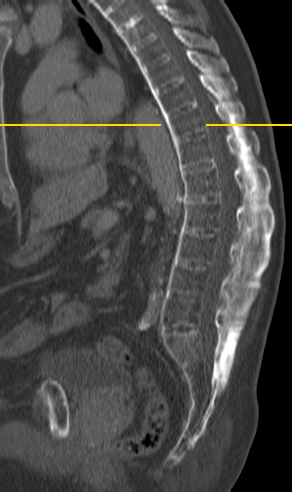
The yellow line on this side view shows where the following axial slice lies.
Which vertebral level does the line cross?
The line crosses the T11 vertebral body.
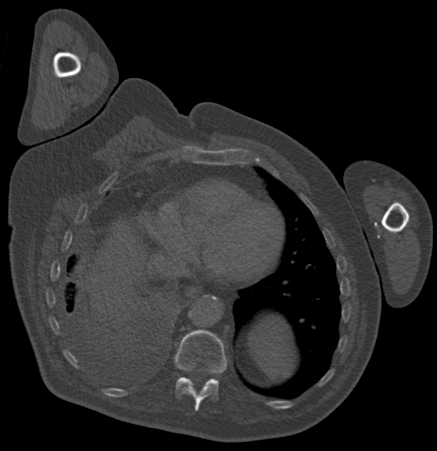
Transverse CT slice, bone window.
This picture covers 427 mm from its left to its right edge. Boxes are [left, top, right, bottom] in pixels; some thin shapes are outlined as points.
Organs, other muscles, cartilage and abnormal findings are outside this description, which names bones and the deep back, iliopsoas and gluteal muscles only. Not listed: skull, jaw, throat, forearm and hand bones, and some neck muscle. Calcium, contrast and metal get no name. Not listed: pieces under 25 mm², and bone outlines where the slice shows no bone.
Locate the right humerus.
At [53, 52, 81, 77].
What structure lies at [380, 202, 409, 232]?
Left humerus.
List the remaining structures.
Left deep back muscles: [205, 393, 250, 420]
Right ribs: [99, 173, 116, 193] and [76, 205, 87, 223] and [62, 231, 71, 250] and [51, 262, 59, 279] and [46, 288, 55, 307] and [49, 317, 58, 333] and [63, 351, 78, 367] and [105, 388, 127, 396]
Sternum: [193, 153, 227, 164]
T11 vertebra: [176, 330, 225, 372] and outline 179,379 192,382 190,386 197,393 209,379 215,379 215,389 213,393 199,401 196,409 196,397 182,393 177,384
Left ribs: [273, 170, 279, 178] and [300, 194, 318, 215] and [323, 230, 335, 246] and [337, 256, 345, 272] and [340, 279, 349, 295] and [342, 304, 350, 321] and [339, 336, 345, 352] and [317, 370, 333, 386] and [266, 401, 290, 407]
Right deep back muscles: [142, 387, 190, 415]
Part of T12: [176, 385, 181, 398] and [214, 381, 218, 398] and [180, 377, 188, 380]